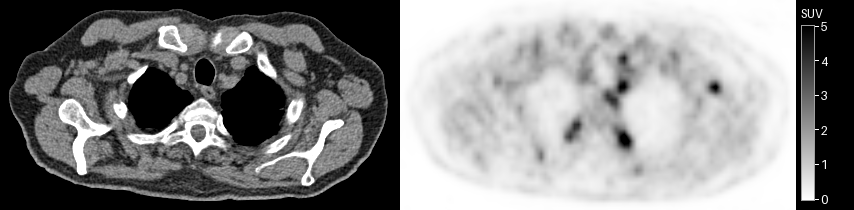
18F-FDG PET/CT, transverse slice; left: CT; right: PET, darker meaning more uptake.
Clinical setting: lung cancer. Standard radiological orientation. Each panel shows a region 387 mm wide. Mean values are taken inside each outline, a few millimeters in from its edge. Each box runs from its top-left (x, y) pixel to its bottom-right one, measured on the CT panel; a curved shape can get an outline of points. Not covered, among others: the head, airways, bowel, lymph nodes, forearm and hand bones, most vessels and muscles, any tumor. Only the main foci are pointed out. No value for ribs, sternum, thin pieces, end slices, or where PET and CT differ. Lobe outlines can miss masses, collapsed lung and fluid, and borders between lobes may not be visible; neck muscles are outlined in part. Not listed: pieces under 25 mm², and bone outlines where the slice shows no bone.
Lower neck and top of the chest.
The left upper lobe is at (222, 67) to (283, 143), SUVmean 0.4. Right upper lobe, (130, 70) to (190, 126), SUVmean 0.5. The left deep back muscles are at (200, 147) to (230, 168), SUVmean 0.9. Right deep back muscles, (160, 144) to (190, 165), SUVmean 0.9. Left clavicle (223, 32) to (251, 53): SUVmean 1.9. Right clavicle (157, 26) to (188, 51): SUVmean 1.5. Left scapula, outline (331, 119) (341, 120) (342, 125) (326, 136) (311, 167) (311, 183) (302, 182) (309, 166) (303, 156) (284, 157) (265, 165) (272, 157) (309, 148) (317, 140) (323, 124), SUVmean 1.1. Right scapula outline (70, 98) (81, 104) (92, 121) (114, 123) (113, 128) (85, 140) (82, 148) (84, 173) (78, 172) (72, 152) (78, 132) (59, 117) (61, 104): SUVmean 1.2. Sternum at (214, 33) to (224, 44). Vertebrae (parts of two levels): (182, 98) to (216, 120) and outline (187, 123) (196, 123) (189, 129) (190, 137) (196, 143) (203, 141) (207, 135) (207, 129) (200, 123) (213, 124) (213, 134) (226, 141) (227, 148) (210, 143) (196, 154) (184, 140) (167, 145) (168, 136) (181, 132). Right ribs at (128, 67) to (146, 83) and (114, 103) to (126, 117) and outline (180, 119) (181, 122) (178, 126) (162, 140) (153, 143) (139, 143) (134, 142) (130, 137) (130, 135) (155, 135). Left ribs at (257, 55) to (275, 78) and (287, 101) to (301, 122) and (216, 116) to (228, 135) and (267, 135) to (289, 152).
There is a focus of increased uptake in the lower neck or upper chest, left of the midline, next to the spine and a left rib (peak above SUV 5, the top of the scale), at (214, 126) to (232, 150). There is a focus of increased uptake in the lower neck or upper chest, left of the midline (peak above SUV 5, the top of the scale), at (308, 81) to (320, 93). There is a focus of increased uptake in the lower neck or upper chest, left of the midline, next to the left upper lobe and the spine (peak above SUV 5, the top of the scale), at (203, 74) to (230, 109). A focus of increased uptake lies in the lower neck or upper chest, left of the midline, next to the left clavicle, at (218, 52) to (233, 73); peak SUV 4.5 in this picture. There is a focus of increased uptake in the lower neck or upper chest, right of the midline, next to the spine and a right rib (peak SUV 4.2 in this picture), at (165, 123) to (181, 139). Focal uptake in the lower neck or upper chest, near the midline, at (181, 72) to (187, 79): peak SUV 2.7 in this picture. At the edge of a vertebra, degenerative change or muscle can take up FDG; infection, inflammation or a tumor can look the same.